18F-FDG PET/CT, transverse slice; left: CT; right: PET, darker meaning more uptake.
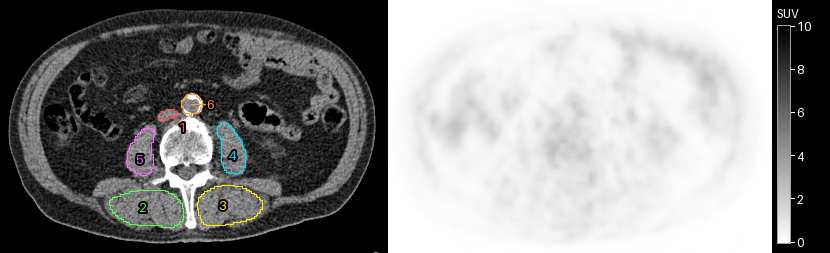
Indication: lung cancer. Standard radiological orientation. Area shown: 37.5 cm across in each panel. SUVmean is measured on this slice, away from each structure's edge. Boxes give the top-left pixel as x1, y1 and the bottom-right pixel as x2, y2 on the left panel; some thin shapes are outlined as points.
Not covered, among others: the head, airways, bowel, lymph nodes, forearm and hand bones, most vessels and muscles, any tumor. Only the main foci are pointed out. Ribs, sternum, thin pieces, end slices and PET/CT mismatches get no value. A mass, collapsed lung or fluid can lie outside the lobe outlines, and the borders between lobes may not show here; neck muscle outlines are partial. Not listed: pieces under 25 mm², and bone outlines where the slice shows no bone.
Abdominal level.
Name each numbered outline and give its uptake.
1: inferior vena cava
2: right deep back muscles, SUVmean about 0.7
3: left deep back muscles, SUVmean about 0.7
4: left psoas, SUVmean about 0.7
5: right psoas, SUVmean about 0.8
6: aorta, SUVmean about 1.4
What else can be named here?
Vertebra: x1=160 y1=119 x2=213 y2=167 and outline 167,169 186,182 198,174 211,176 194,190 193,227 186,224 186,203 180,188 170,185 168,178 154,182 162,179; SUVmean about 1.6